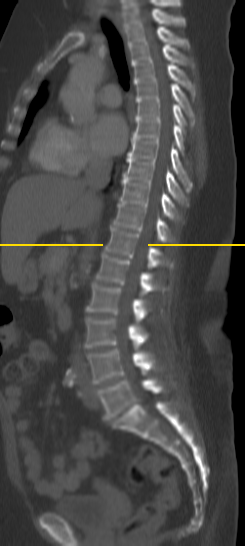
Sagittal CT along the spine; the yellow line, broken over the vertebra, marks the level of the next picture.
The slice is at T12.
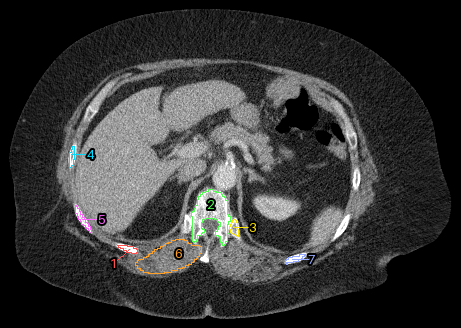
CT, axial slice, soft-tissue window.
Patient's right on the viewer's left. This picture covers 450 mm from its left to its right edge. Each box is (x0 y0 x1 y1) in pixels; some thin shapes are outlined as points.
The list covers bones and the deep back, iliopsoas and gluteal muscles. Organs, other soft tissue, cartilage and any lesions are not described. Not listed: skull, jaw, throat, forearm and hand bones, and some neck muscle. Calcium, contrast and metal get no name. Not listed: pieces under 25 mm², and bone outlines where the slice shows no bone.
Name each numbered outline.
1: right 11th rib
2: T12 vertebra
3: left 12th rib
4: right 9th rib
5: right 10th rib
6: right deep back muscles
7: left 11th rib
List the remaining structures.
Part of T11: (200 249 208 262)
Left 8th rib: (348 132 356 147)
Left 9th rib: (354 169 359 188)
Left 10th rib: (332 216 348 241)
Right 8th rib: (85 106 94 118)
Right 12th rib: (184 216 190 230)
Left deep back muscles: (212 243 271 279)